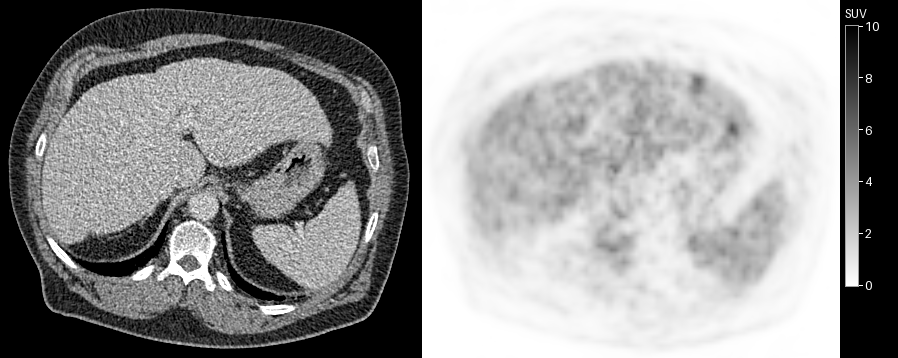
FDG PET/CT, axial view; left: CT; right: PET, darker meaning more uptake.
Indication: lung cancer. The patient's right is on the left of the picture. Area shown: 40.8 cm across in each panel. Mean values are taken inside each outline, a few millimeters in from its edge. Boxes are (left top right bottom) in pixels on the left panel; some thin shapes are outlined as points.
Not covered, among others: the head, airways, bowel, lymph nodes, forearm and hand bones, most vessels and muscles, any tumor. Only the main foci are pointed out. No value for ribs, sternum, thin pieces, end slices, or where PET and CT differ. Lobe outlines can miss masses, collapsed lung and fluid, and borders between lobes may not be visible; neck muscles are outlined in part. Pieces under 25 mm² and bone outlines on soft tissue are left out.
Lower chest and upper abdomen.
| Structure | Location | Uptake |
|---|---|---|
| right adrenal | (141 210 154 222) | - |
| liver | (42 58 331 243) | mean SUV 2.8 outside the focus |
| lower lobe of the left lung | outline 229,266 241,280 261,292 269,293 271,299 253,296 251,292 241,288 230,274 | - |
| lower lobe of the right lung | outline 163,230 162,243 154,256 126,274 110,276 82,265 132,260 154,246 | - |
| spleen | (252 181 360 288) | mean SUV 3.0 |
| stomach with its contents | (236 140 325 217) | mean SUV 1.9; within 1 cm of its outline or inside it: SUV up to 5.8 here |
| aorta | (189 192 218 220) | mean SUV 2.4 |
| IVC | (158 175 180 199) | mean SUV 2.3 |
| portal or splenic vein | (172 112 192 132) | - |
| left paraspinal muscles | (189 284 255 329) | mean SUV 0.9 |
| right paraspinal muscles | (101 278 180 312) | mean SUV 0.7 |
| vertebra | (158 221 215 289) | mean SUV 3.0 |
| right ribs | (36 133 45 154) and (47 238 74 266) and (131 267 151 279) | - |
| left ribs | (367 147 377 168) and (366 212 377 239) and (218 274 231 290) and (262 306 294 312) | - |
There is a focus of increased uptake in the liver (SUV up to 5.6 here), at (269 76 281 93).